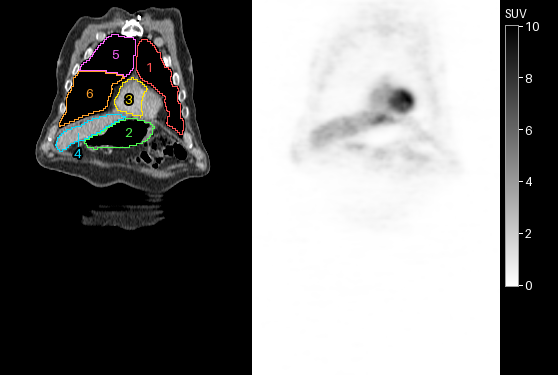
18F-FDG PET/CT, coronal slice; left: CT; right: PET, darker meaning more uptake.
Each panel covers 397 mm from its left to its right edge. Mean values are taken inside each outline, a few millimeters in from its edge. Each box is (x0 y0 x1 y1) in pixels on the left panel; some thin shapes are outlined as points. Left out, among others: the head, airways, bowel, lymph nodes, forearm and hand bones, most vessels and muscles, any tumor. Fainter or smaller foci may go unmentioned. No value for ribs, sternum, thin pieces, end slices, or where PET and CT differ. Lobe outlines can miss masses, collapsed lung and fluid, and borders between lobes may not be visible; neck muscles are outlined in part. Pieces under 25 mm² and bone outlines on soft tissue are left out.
The plane lies in the front part of the trunk.
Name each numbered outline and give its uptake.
1: upper lobe of the left lung, mean SUV 0.5
2: stomach with its contents, mean SUV 1.0
3: right ventricle, mean SUV 3.4
4: liver, mean SUV 2.9
5: upper lobe of the right lung, mean SUV 0.4
6: middle lobe of the right lung, mean SUV 0.3
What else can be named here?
Heart muscle: (142 88 163 117); SUV up to 9.8 here
Left ventricle: (148 99 157 111)
Sternum: (122 19 141 35)
Right ribs: (84 49 91 57) and (73 64 78 74) and (65 81 70 91) and (59 103 64 111)
Left ribs: (164 58 169 65) and (173 73 178 83) and (178 92 184 100) and (181 107 187 115)